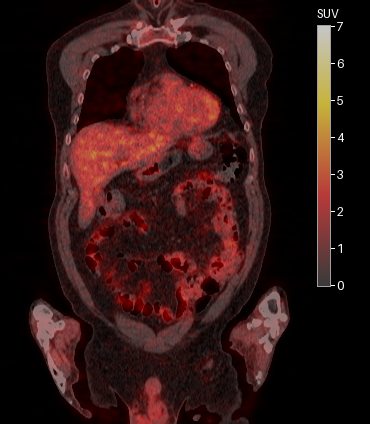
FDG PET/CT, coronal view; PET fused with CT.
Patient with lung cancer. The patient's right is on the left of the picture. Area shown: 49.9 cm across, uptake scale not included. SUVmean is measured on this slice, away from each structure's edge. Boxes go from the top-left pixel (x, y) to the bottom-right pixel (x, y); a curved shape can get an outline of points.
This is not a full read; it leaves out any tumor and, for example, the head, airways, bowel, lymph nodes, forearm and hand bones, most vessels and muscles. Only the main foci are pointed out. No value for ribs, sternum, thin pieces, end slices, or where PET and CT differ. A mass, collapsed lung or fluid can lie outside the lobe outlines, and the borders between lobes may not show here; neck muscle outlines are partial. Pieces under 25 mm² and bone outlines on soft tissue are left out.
The plane lies in the front part of the trunk.
The gallbladder is at (92, 188) to (104, 205), SUVmean about 1.6, below the liver. Liver, (69, 122) to (176, 228), SUVmean about 2.4. Right middle lobe (77, 86) to (129, 128): SUVmean about 0.6, well below the liver. Left upper lobe, outline (190, 43) (205, 45) (219, 54) (227, 71) (229, 91) (242, 127) (236, 123) (229, 107) (218, 95) (201, 83) (191, 80) (171, 67) (167, 51) (169, 49) (179, 49) (183, 45) (189, 45), SUVmean about 0.4, well below the liver. Right upper lobe (86, 49) to (142, 87): SUVmean about 0.4, well below the liver. Stomach, (136, 150) to (180, 181) and (188, 137) to (212, 158), SUVmean about 1.1, below the liver. Myocardium, (174, 88) to (218, 132), SUVmean about 2.3, similar to the liver. Right atrium: (127, 88) to (144, 121). Left ventricle, (185, 94) to (213, 127), SUVmean about 2.3, similar to the liver. Right ventricle, (144, 75) to (189, 134), SUVmean about 1.9, below the liver. Left clavicle: (171, 19) to (183, 31). The right clavicle is at (135, 23) to (141, 29). The sternum is at (136, 26) to (174, 46). The right ribs are at (112, 45) to (118, 52) and (92, 54) to (97, 61) and (82, 69) to (89, 78) and (77, 94) to (82, 102) and (74, 116) to (78, 123) and (65, 135) to (69, 143) and (63, 163) to (67, 175). Left ribs at (200, 39) to (207, 44) and (218, 47) to (223, 53) and (225, 62) to (229, 70) and (230, 86) to (235, 95) and (237, 105) to (242, 113) and (244, 122) to (248, 130) and (250, 148) to (253, 160).